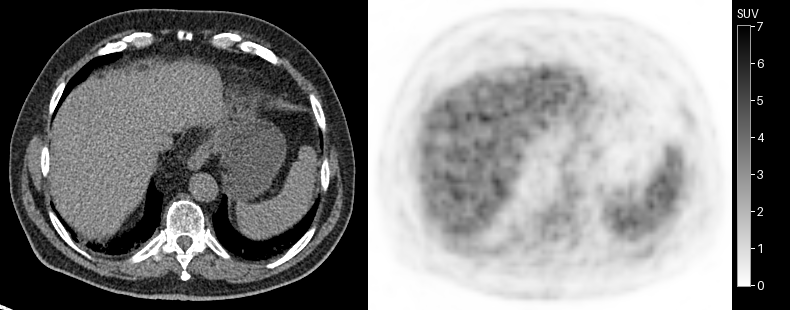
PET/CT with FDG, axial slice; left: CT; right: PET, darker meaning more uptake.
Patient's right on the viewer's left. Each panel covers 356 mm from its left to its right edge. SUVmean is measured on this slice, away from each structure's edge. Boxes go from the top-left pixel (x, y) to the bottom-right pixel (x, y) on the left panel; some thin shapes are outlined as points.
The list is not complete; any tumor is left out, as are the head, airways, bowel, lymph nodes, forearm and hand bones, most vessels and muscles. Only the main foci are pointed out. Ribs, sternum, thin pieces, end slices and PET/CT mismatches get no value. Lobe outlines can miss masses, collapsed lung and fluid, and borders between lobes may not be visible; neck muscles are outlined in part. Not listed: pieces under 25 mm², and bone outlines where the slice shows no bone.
Level of the lung bases and upper abdomen.
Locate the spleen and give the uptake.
At (236, 146) to (315, 237); mean SUV 3.4.
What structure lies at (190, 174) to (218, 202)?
Aorta, mean SUV 2.4.
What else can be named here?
Right paraspinal muscles: (130, 257) to (178, 274); mean SUV 1.2
Stomach with its contents: (214, 105) to (286, 199); mean SUV 0.9
Middle lobe of the right lung: outline (111, 54) (119, 54) (119, 56) (91, 68) (87, 76) (74, 84) (62, 97) (68, 83) (80, 69) (97, 58)
Lower lobe of the right lung: outline (151, 182) (161, 194) (161, 210) (158, 225) (146, 241) (123, 254) (102, 254) (91, 250) (88, 242) (102, 242) (124, 234) (142, 219); mean SUV 1.6
Left ribs: (267, 51) to (276, 64) and (311, 97) to (324, 130) and (322, 162) to (327, 190) and outline (311, 229) (313, 230) (309, 241) (300, 250) (281, 264) (272, 268) (267, 267) (284, 257) and (205, 231) to (229, 258)
Right ribs: (50, 85) to (62, 113) and (42, 148) to (49, 176) and (50, 214) to (90, 258) and outline (162, 232) (165, 239) (153, 254) (135, 262) (128, 261)
Left paraspinal muscles: (190, 257) to (243, 279); mean SUV 0.9
Lower lobe of the left lung: outline (224, 195) (229, 224) (240, 235) (256, 242) (283, 234) (301, 221) (314, 202) (316, 208) (309, 227) (295, 244) (270, 258) (251, 261) (228, 250) (214, 230) (213, 215); mean SUV 1.4
IVC: (151, 134) to (170, 151); mean SUV 2.3
Liver: (51, 63) to (221, 237); mean SUV 3.3
Vertebrae (parts of two levels): (164, 202) to (204, 251) and (176, 254) to (193, 267) and (182, 271) to (189, 278); mean SUV 2.4